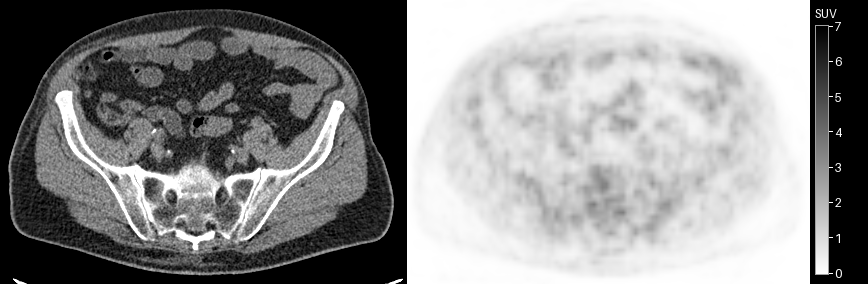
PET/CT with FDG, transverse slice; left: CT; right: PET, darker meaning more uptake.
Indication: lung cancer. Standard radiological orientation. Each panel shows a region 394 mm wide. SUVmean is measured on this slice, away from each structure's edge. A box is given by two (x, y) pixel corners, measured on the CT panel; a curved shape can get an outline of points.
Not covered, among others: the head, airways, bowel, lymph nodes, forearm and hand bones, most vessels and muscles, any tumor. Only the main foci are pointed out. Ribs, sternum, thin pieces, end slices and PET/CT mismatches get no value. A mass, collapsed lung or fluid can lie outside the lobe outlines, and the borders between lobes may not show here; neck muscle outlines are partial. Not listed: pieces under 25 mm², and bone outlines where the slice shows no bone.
Pelvic level.
Outlined structures:
- Left iliac artery: (252, 116)-(262, 125)
- Right iliac artery: (152, 129)-(163, 138)
- Left iliac vein: (233, 149)-(248, 163)
- Right iliac vein: (150, 141)-(163, 157)
- Left deep back muscles: (206, 239)-(225, 249)
- Right deep back muscles: (160, 233)-(189, 252); SUVmean 0.9
- Left gluteus maximus: outline (321, 210) (334, 213) (323, 225) (268, 248) (249, 249) (258, 236) (276, 224); SUVmean 0.8
- Right gluteus maximus: outline (69, 203) (80, 204) (125, 227) (132, 235) (132, 243) (119, 242) (105, 232) (79, 222) (67, 212); SUVmean 0.8
- Left gluteus medius: outline (353, 130) (359, 133) (363, 147) (360, 191) (345, 200) (315, 203) (273, 218) (276, 207) (292, 190) (340, 160); SUVmean 0.9
- Right gluteus medius: (35, 129)-(117, 214); SUVmean 0.9
- Left gluteus minimus: outline (341, 116) (348, 121) (349, 129) (339, 157) (328, 168) (306, 178) (329, 154); SUVmean 1.0
- Right gluteus minimus: outline (53, 112) (57, 112) (62, 122) (63, 134) (72, 151) (94, 172) (75, 165) (61, 152) (53, 128)
- Left iliopsoas: (243, 107)-(328, 168); SUVmean 1.0
- Right iliopsoas: (78, 113)-(151, 163); SUVmean 1.1
- Left ilium: outline (333, 101) (342, 102) (343, 109) (337, 119) (331, 148) (322, 163) (292, 183) (260, 228) (251, 237) (240, 240) (238, 233) (247, 204) (260, 181) (261, 170) (282, 170) (297, 164) (326, 126); SUVmean 1.8
- Right ilium: outline (63, 90) (71, 92) (72, 109) (86, 143) (113, 166) (132, 166) (137, 170) (134, 178) (148, 215) (149, 238) (146, 240) (130, 226) (104, 176) (69, 145) (63, 116) (55, 100); SUVmean 1.7
- Sacrum: (136, 166)-(259, 249); SUVmean 2.0